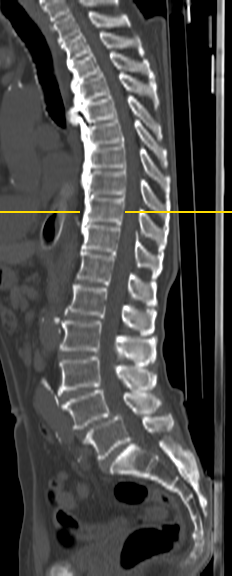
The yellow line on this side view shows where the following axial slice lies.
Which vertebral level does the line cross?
Level: T10.
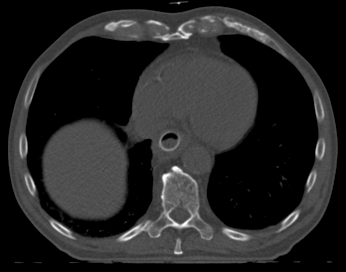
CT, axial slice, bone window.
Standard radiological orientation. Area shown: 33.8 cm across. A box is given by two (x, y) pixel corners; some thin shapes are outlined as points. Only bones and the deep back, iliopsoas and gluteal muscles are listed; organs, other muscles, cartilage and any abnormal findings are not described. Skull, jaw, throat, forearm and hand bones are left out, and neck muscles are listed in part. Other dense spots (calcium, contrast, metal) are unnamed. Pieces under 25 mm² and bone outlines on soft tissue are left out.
[{"structure": "part of T9", "location": "(175, 239)-(181, 253)"}, {"structure": "T10 vertebra", "location": "(147, 166)-(212, 239)"}, {"structure": "sternum", "location": "(161, 31)-(186, 40)"}, {"structure": "left deep back muscles", "location": "(184, 233)-(235, 252)"}, {"structure": "right deep back muscles", "location": "(130, 233)-(174, 250)"}, {"structure": "right ribs", "location": "(25, 71)-(40, 105) and (19, 133)-(26, 156) and (24, 173)-(34, 195) and (48, 219)-(74, 238) and (116, 220)-(149, 241)"}, {"structure": "left ribs", "location": "(260, 34)-(283, 53) and (313, 90)-(323, 121) and (316, 137)-(325, 158) and (307, 170)-(315, 192) and (279, 210)-(300, 230) and (224, 228)-(251, 241)"}]